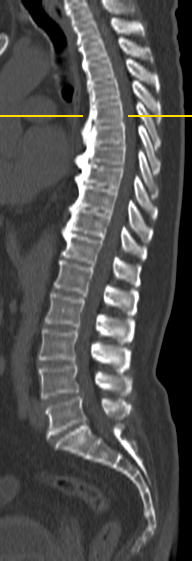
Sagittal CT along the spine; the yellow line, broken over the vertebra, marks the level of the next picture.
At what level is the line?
The line crosses the T6 vertebral body.
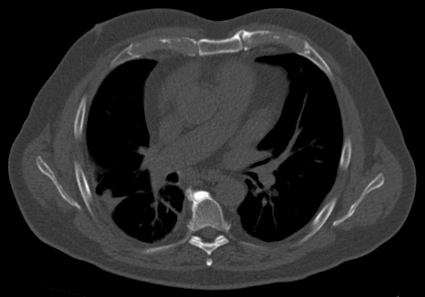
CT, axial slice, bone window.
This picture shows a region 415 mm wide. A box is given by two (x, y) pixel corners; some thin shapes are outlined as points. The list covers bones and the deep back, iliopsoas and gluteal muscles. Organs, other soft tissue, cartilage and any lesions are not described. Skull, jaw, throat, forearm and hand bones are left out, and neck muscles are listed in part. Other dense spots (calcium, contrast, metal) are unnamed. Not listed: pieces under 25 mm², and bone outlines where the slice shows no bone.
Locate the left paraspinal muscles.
At (215, 247)-(253, 266).
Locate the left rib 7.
At (225, 223)-(229, 234) and (242, 242)-(260, 248).
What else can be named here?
Left rib 6: outline (334, 200) (330, 213) (322, 225) (303, 242) (298, 243) (311, 231) (315, 218) (323, 208)
Left rib 5: (340, 141)-(350, 170)
Right rib 4: (110, 46)-(138, 69)
Right rib 7: (135, 227)-(190, 252)
Right paraspinal muscles: (164, 247)-(203, 266)
Right rib 6: outline (76, 163) (80, 167) (88, 187) (91, 198) (89, 204) (91, 212) (78, 185)
Left rib 4: outline (292, 37) (309, 45) (327, 65) (331, 78) (311, 59) (300, 55) (297, 48) (292, 46)
Right rib 5: (75, 99)-(84, 138)
Sternum: (196, 32)-(241, 55)
Part of T5: (206, 257)-(211, 264)
Left scapula: outline (379, 174) (383, 176) (383, 183) (368, 192) (350, 216) (334, 225) (334, 221) (347, 213) (366, 186)
Right scapula: outline (37, 157) (40, 157) (49, 167) (58, 183) (78, 207) (64, 199) (52, 180) (38, 168)
T6: (187, 190)-(223, 230) and (189, 237)-(228, 253)